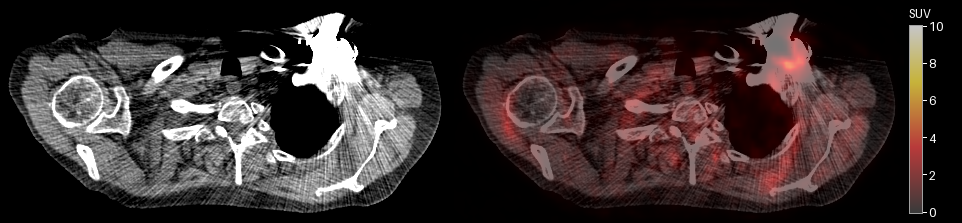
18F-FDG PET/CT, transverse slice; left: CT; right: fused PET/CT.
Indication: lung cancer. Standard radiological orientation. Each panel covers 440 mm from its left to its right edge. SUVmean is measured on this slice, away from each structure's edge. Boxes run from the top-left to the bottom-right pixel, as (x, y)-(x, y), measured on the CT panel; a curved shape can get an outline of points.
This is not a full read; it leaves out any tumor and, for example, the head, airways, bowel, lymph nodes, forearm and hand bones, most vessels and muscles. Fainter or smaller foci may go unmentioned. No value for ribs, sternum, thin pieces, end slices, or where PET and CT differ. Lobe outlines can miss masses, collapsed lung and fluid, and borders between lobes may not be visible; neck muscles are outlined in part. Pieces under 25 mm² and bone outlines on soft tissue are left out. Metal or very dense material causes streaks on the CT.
Level of the thoracic inlet.
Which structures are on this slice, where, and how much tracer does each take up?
Anatomy and uptake:
Left upper lobe: (271, 84)-(335, 155); SUVmean about 0.7
Left thyroid lobe: (239, 57)-(253, 74)
Right thyroid lobe: (209, 60)-(220, 80)
Left deep back muscles: (244, 147)-(273, 183); SUVmean about 1.4
Right deep back muscles: (196, 141)-(230, 175); SUVmean about 1.5
Left clavicle: (262, 49)-(285, 61)
Right clavicle: (153, 55)-(183, 81); SUVmean about 0.6
Right humerus: (51, 76)-(103, 127); SUVmean about 0.5
Left scapula: outline (380, 119) (394, 119) (396, 124) (380, 134) (373, 156) (357, 177) (361, 188) (357, 191) (339, 188) (318, 193) (320, 188) (341, 183) (356, 173) (372, 151) (374, 125); SUVmean about 0.9
Right scapula: (84, 90)-(129, 133) and (77, 145)-(99, 179); SUVmean about 0.8
Vertebrae (parts of three levels): (217, 101)-(253, 123) and (216, 125)-(226, 136) and (196, 128)-(213, 141) and outline (250, 128) (263, 134) (267, 141) (250, 144) (241, 151) (241, 181) (236, 183) (236, 156) (231, 144) (240, 145) and (267, 154)-(273, 161); SUVmean about 1.5
Right ribs: (171, 101)-(219, 113) and (164, 124)-(205, 140)
Left ribs: (293, 65)-(312, 86) and (327, 88)-(343, 104) and (252, 104)-(262, 112) and (258, 120)-(268, 130) and (314, 124)-(343, 158) and (272, 150)-(298, 163)
A focus of increased uptake lies in the lower neck or upper chest, left of the midline, at (327, 55)-(349, 70); peak SUV 4.7 in this picture.